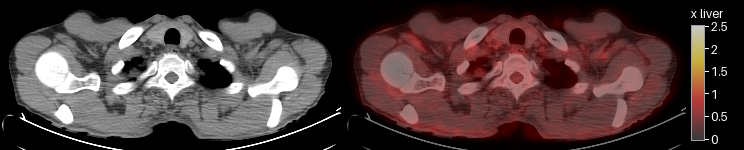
PET/CT with FDG, axial view; CT on the left, PET fused with CT on the right.
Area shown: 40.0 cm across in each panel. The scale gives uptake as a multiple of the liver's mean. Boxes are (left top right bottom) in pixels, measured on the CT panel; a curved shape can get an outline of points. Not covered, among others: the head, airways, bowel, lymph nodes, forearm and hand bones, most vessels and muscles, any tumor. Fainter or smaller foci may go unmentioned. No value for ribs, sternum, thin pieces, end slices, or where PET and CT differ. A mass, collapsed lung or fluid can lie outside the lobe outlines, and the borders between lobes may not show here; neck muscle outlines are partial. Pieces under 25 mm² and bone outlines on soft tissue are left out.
The slice passes through the thoracic inlet.
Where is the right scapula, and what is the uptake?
At (54 73 99 93) and (55 104 72 122); mean uptake 0.3 times the liver's.
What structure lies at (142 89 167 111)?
Right deep back muscles, mean uptake 0.3 times the liver's.
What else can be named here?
Right clavicle: (119 28 140 48)
Left upper lobe: (201 61 228 87)
Right thyroid lobe: (148 25 170 43)
Right upper lobe: (126 58 140 66)
Left humerus: (282 64 298 75)
Left scapula: outline 281,67 294,72 298,80 293,89 278,94 280,117 275,125 269,126 272,98 267,94 252,96 248,85 270,81; mean uptake 0.3 times the liver's
Vertebra: (145 56 193 98)
Left thyroid lobe: (171 25 192 47)
Left ribs: (220 56 233 71) and (187 62 193 71) and (227 83 240 93)
Left deep back muscles: (176 90 199 113); mean uptake 0.3 times the liver's
Right humerus: (35 51 70 88); mean uptake 0.1 times the liver's
Right ribs: (112 58 124 74) and (140 64 155 79) and (116 82 134 93)
Left clavicle: (201 32 222 50)